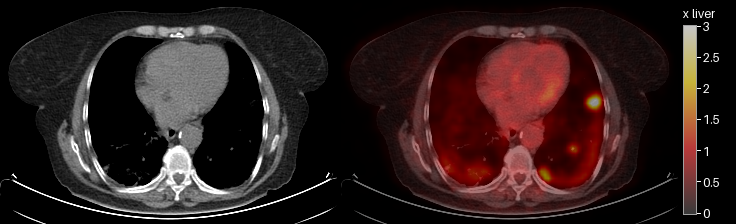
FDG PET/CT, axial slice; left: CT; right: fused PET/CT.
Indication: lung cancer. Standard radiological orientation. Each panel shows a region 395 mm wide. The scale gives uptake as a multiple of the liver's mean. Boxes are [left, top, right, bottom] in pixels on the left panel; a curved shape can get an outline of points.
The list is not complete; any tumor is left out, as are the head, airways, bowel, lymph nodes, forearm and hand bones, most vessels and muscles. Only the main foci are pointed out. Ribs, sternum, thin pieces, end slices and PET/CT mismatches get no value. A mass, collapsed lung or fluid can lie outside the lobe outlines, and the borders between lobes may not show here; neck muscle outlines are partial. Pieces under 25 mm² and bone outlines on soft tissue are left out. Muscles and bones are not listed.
Thoracic level.
Left lower lobe at [194, 109, 249, 176] and [247, 128, 254, 135] and [218, 179, 223, 183] and [241, 120, 246, 124]. Right lower lobe [92, 109, 166, 165] and [139, 149, 156, 168] and [118, 176, 136, 184]: mean uptake 0.6 times the liver's. The right middle lobe is at [88, 37, 160, 135], mean uptake 0.4 times the liver's. The left upper lobe is at [213, 44, 262, 122], mean uptake 0.3 times the liver's. The myocardium is at outline 203,46 221,49 228,65 221,91 206,106 200,103 214,88 221,69 219,57 214,52 203,52 185,75 173,78 185,61. Left atrium, [155, 92, 199, 125], mean uptake 0.8 times the liver's. Right atrium, [133, 68, 165, 107], mean uptake 0.8 times the liver's. The left ventricle is at [172, 52, 220, 102], mean uptake 0.9 times the liver's. Right ventricle, [148, 41, 202, 82], mean uptake 0.8 times the liver's. Aorta, [179, 124, 202, 148], mean uptake 0.8 times the liver's.
There is a focus of increased uptake in the left lung field, in or next to the left upper lobe (peak over 3 x liver, where the scale ends), at [245, 94, 260, 109]. A focus of increased uptake lies in the chest, left of the midline, next to a left rib and the left lower lobe, at [198, 169, 210, 181]; peak uptake 2.1 times the liver's mean.